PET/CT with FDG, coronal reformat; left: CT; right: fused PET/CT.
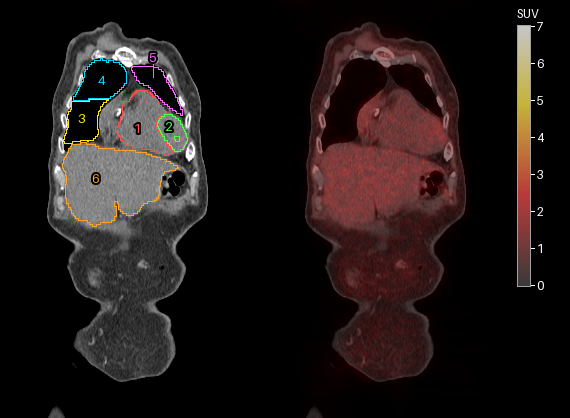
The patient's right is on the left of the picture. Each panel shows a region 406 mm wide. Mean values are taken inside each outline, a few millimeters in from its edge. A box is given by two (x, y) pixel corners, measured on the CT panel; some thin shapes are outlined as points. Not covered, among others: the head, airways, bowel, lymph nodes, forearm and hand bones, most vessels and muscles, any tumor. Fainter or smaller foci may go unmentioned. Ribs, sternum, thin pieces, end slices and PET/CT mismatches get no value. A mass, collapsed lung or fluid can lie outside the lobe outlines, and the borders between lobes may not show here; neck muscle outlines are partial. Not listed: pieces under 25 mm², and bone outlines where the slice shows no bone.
The plane lies in the front part of the trunk.
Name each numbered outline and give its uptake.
1: right ventricle, SUVmean 1.1, below the liver
2: myocardium
3: right middle lobe, SUVmean 0.3, well below the liver
4: right upper lobe, SUVmean 0.2, well below the liver
5: left upper lobe, SUVmean 0.3, well below the liver
6: liver, SUVmean 1.3
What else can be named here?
Right lower lobe: (64, 144)-(67, 149)
Right atrium: (98, 99)-(117, 132); SUVmean 1.4, similar to the liver
Left ventricle: (175, 137)-(178, 140)
Sternum: (114, 47)-(136, 66)
Right ribs: (91, 52)-(94, 57) and (78, 75)-(82, 85) and (66, 97)-(70, 108) and (60, 114)-(66, 126) and (59, 137)-(63, 151) and (54, 165)-(58, 171)
Left ribs: (154, 54)-(157, 63) and (167, 75)-(173, 85) and (179, 97)-(183, 106) and (185, 114)-(190, 126) and (186, 142)-(194, 158)